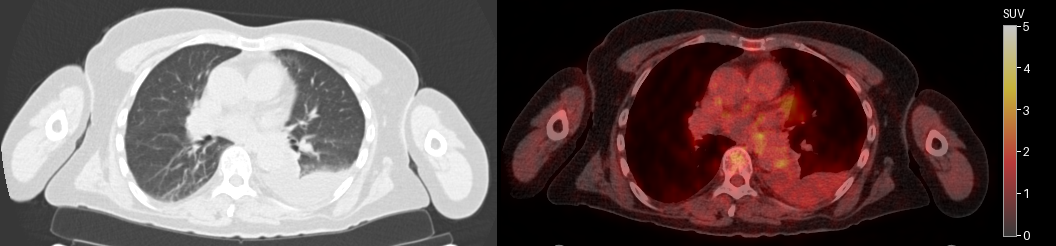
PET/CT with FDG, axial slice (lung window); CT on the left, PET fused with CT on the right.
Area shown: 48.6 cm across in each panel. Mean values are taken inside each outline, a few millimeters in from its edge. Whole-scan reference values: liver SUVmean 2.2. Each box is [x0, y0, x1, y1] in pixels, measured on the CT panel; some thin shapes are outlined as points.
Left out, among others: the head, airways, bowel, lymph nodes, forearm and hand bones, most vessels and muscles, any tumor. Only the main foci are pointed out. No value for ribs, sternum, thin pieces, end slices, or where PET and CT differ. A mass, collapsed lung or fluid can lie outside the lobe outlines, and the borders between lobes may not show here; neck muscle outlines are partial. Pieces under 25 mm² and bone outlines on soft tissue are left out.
Thoracic level.
| Structure | Location | Uptake |
|---|---|---|
| left lower lobe | [291, 138, 298, 150] | - |
| right lower lobe | [124, 130, 233, 201] | SUVmean 0.5, well below the liver |
| right middle lobe | [143, 116, 187, 133] | - |
| left upper lobe | [272, 48, 365, 172] | SUVmean 0.5, well below the liver |
| right upper lobe | [124, 44, 240, 136] | SUVmean 0.4, well below the liver |
| left atrium | [226, 114, 256, 138] | SUVmean 1.3, below the liver |
| aorta | [208, 67, 243, 101] and [257, 145, 283, 170] | SUVmean 1.6, below the liver |
| pulmonary artery | [249, 67, 280, 98] and [195, 122, 211, 133] | SUVmean 1.5, below the liver |
| left deep back muscles | [238, 197, 277, 218] | SUVmean 0.9 |
| right deep back muscles | [194, 196, 228, 218] | SUVmean 1.0 |
| left humerus | [425, 130, 446, 156] | SUVmean 0.7 |
| right humerus | [46, 110, 67, 140] | SUVmean 0.8 |
| sternum | [236, 37, 265, 49] | - |
| vertebrae (parts of two levels) | [212, 147, 256, 196] and [228, 205, 233, 215] | SUVmean 2.0 |
| right ribs | [180, 36, 202, 46] and [131, 70, 148, 95] and [118, 110, 126, 126] and [117, 134, 122, 150] and [120, 159, 126, 175] and [129, 182, 154, 209] | - |
| left ribs | [298, 44, 325, 60] and [346, 76, 359, 90] and [361, 102, 370, 116] and [366, 125, 373, 141] and [357, 150, 367, 167] and [331, 177, 351, 201] | - |